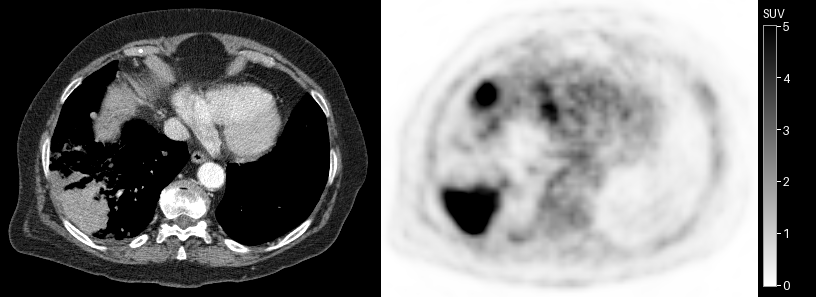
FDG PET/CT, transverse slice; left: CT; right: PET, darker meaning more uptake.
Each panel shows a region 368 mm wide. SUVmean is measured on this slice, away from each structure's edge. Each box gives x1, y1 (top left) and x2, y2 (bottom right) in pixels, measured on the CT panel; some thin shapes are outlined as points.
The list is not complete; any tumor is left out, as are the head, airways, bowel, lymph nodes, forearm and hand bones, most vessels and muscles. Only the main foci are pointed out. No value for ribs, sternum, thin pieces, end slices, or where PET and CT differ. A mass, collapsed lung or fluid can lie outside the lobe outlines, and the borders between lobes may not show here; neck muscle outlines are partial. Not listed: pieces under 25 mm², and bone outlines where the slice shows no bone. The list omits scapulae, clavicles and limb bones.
Level of the lung bases and upper abdomen.
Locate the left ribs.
At x1=311 y1=90 x2=328 y2=115 and x1=329 y1=150 x2=336 y2=181 and x1=268 y1=219 x2=310 y2=249 and x1=224 y1=240 x2=248 y2=252.
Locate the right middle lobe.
At x1=83 y1=60 x2=116 y2=84.
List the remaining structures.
Left deep back muscles: x1=188 y1=239 x2=234 y2=264; SUVmean 1.1
Vertebrae (parts of two levels): x1=160 y1=193 x2=205 y2=218 and x1=157 y1=225 x2=210 y2=243 and x1=177 y1=248 x2=185 y2=258
Right ribs: x1=62 y1=77 x2=81 y2=99 and x1=43 y1=137 x2=48 y2=173 and x1=63 y1=219 x2=104 y2=249 and x1=129 y1=235 x2=147 y2=247
Inferior vena cava: x1=163 y1=117 x2=188 y2=139; SUVmean 2.5
Right deep back muscles: x1=128 y1=239 x2=176 y2=261; SUVmean 1.0
Liver: outline 152,60 159,60 164,65 167,79 145,94 144,103 139,104 133,115 125,120 118,135 105,141 95,138 95,119 102,108 116,100 115,87 134,91 135,84 148,82; SUVmean 2.4
Right lower lobe: outline 82,84 104,85 96,107 88,114 91,138 103,148 117,144 118,147 128,127 135,122 144,122 155,133 185,144 188,153 185,163 161,189 153,215 136,235 131,236 129,229 117,239 114,232 104,232 111,214 119,208 116,202 128,188 112,190 122,173 116,173 114,183 109,187 106,175 111,171 109,169 85,173 75,170 73,164 68,165 70,172 66,174 60,168 51,169 53,161 58,161 63,152 68,156 74,151 83,155 90,153 85,149 90,147 87,142 76,144 72,137 58,150 51,149 63,105 69,94 and x1=75 y1=178 x2=91 y2=187; SUVmean 0.8
Right atrium: x1=177 y1=99 x2=199 y2=126
Right ventricle: x1=194 y1=84 x2=271 y2=126; SUVmean 2.2
Left lower lobe: x1=217 y1=94 x2=328 y2=244; SUVmean 0.4
Myocardium: x1=225 y1=102 x2=281 y2=159; SUVmean 1.4
Aorta: x1=197 y1=162 x2=224 y2=189; SUVmean 1.9
There is a focus of increased uptake in the chest, right of the midline, next to the right lower lobe and a right rib (peak above SUV 5, the top of the scale), at x1=62 y1=188 x2=116 y2=234. A focus of increased uptake lies in the chest, right of the midline, next to the liver and the right lower lobe, at x1=93 y1=83 x2=115 y2=106; peak above SUV 5, the top of the scale. Focal uptake in the lower chest or upper abdomen, near the midline, next to the inferior vena cava and the right atrium, at x1=161 y1=103 x2=175 y2=119: peak above SUV 5, the top of the scale.